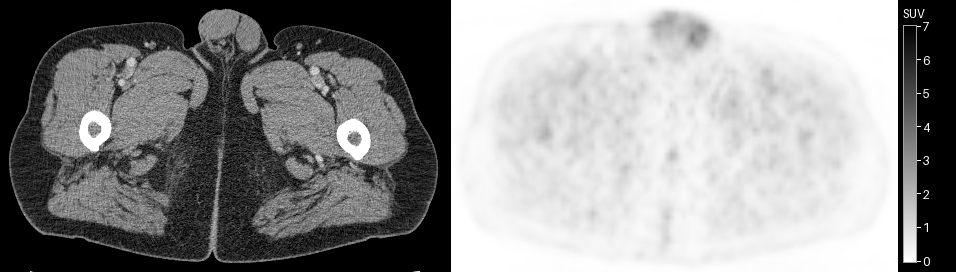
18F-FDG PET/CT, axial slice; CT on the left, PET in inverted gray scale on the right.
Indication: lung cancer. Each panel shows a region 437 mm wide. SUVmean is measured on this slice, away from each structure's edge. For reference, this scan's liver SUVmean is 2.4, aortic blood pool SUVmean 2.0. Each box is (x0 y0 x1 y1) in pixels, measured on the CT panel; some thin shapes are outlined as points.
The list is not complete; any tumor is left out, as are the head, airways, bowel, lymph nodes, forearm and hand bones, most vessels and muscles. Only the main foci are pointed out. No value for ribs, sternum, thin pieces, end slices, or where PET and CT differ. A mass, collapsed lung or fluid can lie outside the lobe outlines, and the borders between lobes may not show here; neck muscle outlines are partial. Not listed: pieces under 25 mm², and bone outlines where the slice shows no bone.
Upper thighs.
On this slice:
Left gluteus maximus: (260 171 388 234); SUVmean 0.6
Right gluteus maximus: (61 168 162 229); SUVmean 0.7
Left femur: (337 119 370 160); SUVmean 1.0
Right femur: (79 110 110 150); SUVmean 1.4